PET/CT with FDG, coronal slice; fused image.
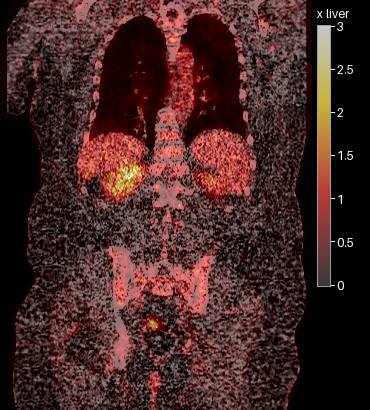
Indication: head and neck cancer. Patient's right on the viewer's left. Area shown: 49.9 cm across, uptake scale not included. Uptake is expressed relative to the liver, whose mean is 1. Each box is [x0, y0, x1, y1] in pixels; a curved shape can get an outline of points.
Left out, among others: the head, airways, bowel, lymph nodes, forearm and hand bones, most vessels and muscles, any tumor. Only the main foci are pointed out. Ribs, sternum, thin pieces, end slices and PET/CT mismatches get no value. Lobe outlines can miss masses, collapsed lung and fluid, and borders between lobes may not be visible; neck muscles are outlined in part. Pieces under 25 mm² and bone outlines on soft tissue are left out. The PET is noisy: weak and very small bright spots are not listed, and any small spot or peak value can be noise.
The plane lies in the back part of the trunk.
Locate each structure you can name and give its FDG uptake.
The left kidney is at [199, 174, 218, 191]. The right kidney is at [102, 167, 142, 197], mean uptake 1.7 times the liver's. The liver is at [82, 135, 140, 181], here 1.1 times the whole liver's mean. Left lower lobe [182, 31, 243, 145]: mean uptake 0.3 times the liver's. Right lower lobe [89, 67, 167, 150]: mean uptake 0.3 times the liver's. Left upper lobe [187, 16, 237, 84]: mean uptake 0.3 times the liver's. The right upper lobe is at [99, 18, 165, 101], mean uptake 0.2 times the liver's. Spleen [190, 130, 246, 195]: mean uptake 0.9 times the liver's. Aorta, [175, 50, 192, 121], mean uptake 0.9 times the liver's. Left deep back muscles, [169, 205, 211, 260] and [178, 0, 189, 5], mean uptake 0.2 times the liver's. Right deep back muscles [127, 205, 161, 261] and [150, 0, 162, 3]: mean uptake 0.2 times the liver's. Left gluteus maximus [190, 293, 261, 409]: mean uptake 0.3 times the liver's. The right gluteus maximus is at [59, 354, 89, 406] and [56, 299, 67, 318] and [57, 327, 67, 336], mean uptake 0.3 times the liver's. The left gluteus medius is at [210, 261, 240, 320], mean uptake 0.3 times the liver's. The right gluteus medius is at [66, 250, 110, 314], mean uptake 0.2 times the liver's. Left ilium, [191, 256, 213, 312], mean uptake 1.0 times the liver's. The left hip bone is at [186, 341, 190, 346]. The right ilium and ischium are at [107, 246, 134, 369], mean uptake 0.8 times the liver's. Sacrum, [129, 264, 158, 298] and [169, 269, 195, 304] and [151, 281, 171, 295], mean uptake 0.8 times the liver's. The left scapula is at outline 252,0 262,0 257,4 258,18 262,22 267,23 265,36 262,37 259,33 257,16 246,5 246,3, mean uptake 0.4 times the liver's. The right scapula is at [75, 0, 99, 19], mean uptake 0.4 times the liver's. Vertebrae (parts of 13 levels), [158, 3, 183, 12] and [161, 12, 184, 30] and [165, 32, 181, 44] and [169, 47, 177, 58] and [161, 116, 175, 125] and [157, 129, 178, 142] and [155, 146, 181, 160] and [155, 163, 167, 175] and [169, 163, 182, 175] and outline 158,180 162,188 167,190 168,193 176,182 191,190 191,192 190,194 177,192 174,196 174,207 168,203 159,205 160,193 158,191 146,191 147,187 153,186 and [153, 199, 158, 207] and [176, 201, 182, 208] and [163, 209, 170, 222] and [162, 227, 167, 239] and [160, 245, 166, 257] and [151, 261, 176, 268], mean uptake 1.0 times the liver's. Right ribs: [146, 12, 157, 18] and [119, 16, 131, 24] and [105, 35, 111, 41] and [97, 50, 103, 55] and [94, 61, 100, 68] and [93, 76, 98, 82] and [93, 92, 97, 99] and [90, 110, 94, 121] and [83, 132, 87, 141] and [77, 160, 81, 166] and [149, 165, 152, 173] and [81, 187, 85, 192] and [101, 204, 104, 208]. Left ribs at [191, 9, 220, 15] and [230, 25, 234, 31] and [236, 41, 240, 46] and [238, 56, 243, 62] and [241, 72, 245, 80] and [239, 89, 244, 99] and [243, 111, 246, 121] and [247, 135, 251, 144] and [250, 161, 254, 169] and [184, 167, 187, 173] and [245, 189, 248, 195] and [226, 205, 231, 211].
Increased uptake in or close to the right kidney lies at [116, 180, 121, 189], [120, 165, 136, 179] and [121, 184, 127, 188]; highest among them: peak above 3 times the liver's mean, the top of the scale.
Further areas of uptake in the abdomen or pelvis: [150, 321, 156, 326]; peak above 3 times the liver's mean, the top of the scale.